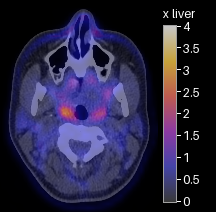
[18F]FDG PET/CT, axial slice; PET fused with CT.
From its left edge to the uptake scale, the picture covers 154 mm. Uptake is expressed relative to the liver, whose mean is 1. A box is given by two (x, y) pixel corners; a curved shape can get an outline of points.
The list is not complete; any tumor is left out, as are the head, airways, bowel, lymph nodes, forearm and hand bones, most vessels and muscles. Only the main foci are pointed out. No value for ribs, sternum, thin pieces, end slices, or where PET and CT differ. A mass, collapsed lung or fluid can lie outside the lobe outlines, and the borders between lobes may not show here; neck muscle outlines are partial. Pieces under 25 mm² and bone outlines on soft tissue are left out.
Level of the upper cervical spine.
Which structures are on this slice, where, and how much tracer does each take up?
The cervical vertebra is at (58, 124)-(106, 161), mean uptake 0.7 times the liver's.
A focus of increased uptake lies at the level of the upper neck, right of the midline, next to the spine, at (58, 103)-(76, 120); peak uptake 2.7 times the liver's mean. Focal uptake at the level of the upper neck, left of the midline, in front of the spine, at (92, 107)-(105, 119): peak uptake 2.0 times the liver's mean.